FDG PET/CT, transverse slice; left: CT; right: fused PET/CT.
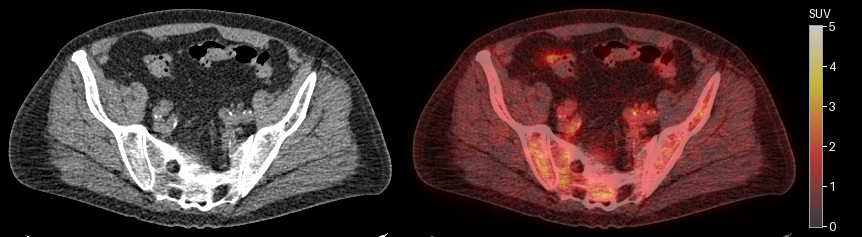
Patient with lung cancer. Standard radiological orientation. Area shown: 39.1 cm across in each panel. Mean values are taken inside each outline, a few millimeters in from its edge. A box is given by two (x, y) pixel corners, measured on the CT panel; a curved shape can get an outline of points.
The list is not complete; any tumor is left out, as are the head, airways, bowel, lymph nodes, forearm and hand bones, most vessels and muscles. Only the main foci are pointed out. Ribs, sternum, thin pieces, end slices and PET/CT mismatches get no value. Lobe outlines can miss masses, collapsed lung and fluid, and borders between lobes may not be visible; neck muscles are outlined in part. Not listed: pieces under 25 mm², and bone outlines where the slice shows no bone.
Pelvic level.
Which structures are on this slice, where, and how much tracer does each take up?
Anatomy and uptake:
- Left iliac artery: (242, 109)-(252, 121)
- Right iliac artery: (153, 101)-(167, 117)
- Left iliac vein: (230, 110)-(244, 125)
- Right iliac vein: (162, 104)-(169, 114)
- Left gluteus maximus: outline (348, 153) (354, 158) (354, 166) (335, 182) (284, 195) (249, 211) (242, 209) (245, 199) (266, 189) (274, 181); SUVmean 0.7
- Right gluteus maximus: outline (54, 144) (81, 156) (122, 183) (141, 190) (146, 196) (146, 205) (127, 202) (70, 182) (51, 162) (50, 149); SUVmean 0.7
- Left gluteus medius: (276, 84)-(349, 171); SUVmean 0.8
- Right gluteus medius: (48, 78)-(120, 166); SUVmean 0.9
- Left gluteus minimus: outline (321, 79) (334, 82) (334, 88) (327, 96) (317, 123) (303, 137) (285, 145) (287, 136) (307, 115) (313, 89); SUVmean 0.8
- Right gluteus minimus: outline (73, 67) (80, 75) (87, 106) (109, 135) (91, 126) (77, 111) (70, 75); SUVmean 0.9
- Left iliopsoas: (251, 66)-(309, 125); SUVmean 0.8
- Right iliopsoas: (94, 70)-(146, 123); SUVmean 0.9
- Left ilium: outline (313, 72) (314, 88) (303, 120) (283, 139) (263, 174) (244, 194) (242, 173) (251, 141) (262, 127) (272, 126) (287, 114); SUVmean 1.7
- Right ilium: outline (77, 50) (86, 53) (101, 106) (124, 126) (137, 124) (143, 127) (141, 148) (149, 167) (149, 182) (143, 188) (128, 171) (114, 133) (88, 106) (84, 76) (71, 58); SUVmean 1.8
- Sacrum: (142, 132)-(250, 211); SUVmean 2.0